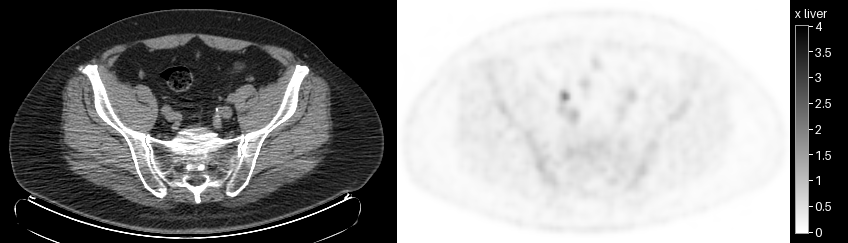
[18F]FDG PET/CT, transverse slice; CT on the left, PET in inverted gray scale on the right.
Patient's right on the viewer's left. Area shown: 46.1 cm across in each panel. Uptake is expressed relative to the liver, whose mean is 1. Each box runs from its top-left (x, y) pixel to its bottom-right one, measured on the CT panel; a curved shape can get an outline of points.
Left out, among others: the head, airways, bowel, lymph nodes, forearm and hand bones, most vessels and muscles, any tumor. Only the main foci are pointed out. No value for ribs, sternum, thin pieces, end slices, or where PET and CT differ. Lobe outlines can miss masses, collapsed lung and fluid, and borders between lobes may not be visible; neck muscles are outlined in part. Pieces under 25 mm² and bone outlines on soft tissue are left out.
Pelvic level.
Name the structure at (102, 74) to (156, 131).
Right iliopsoas muscle, about 0.3 x liver.
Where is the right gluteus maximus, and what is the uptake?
Outline (71, 155) (128, 177) (140, 187) (150, 202) (138, 203) (82, 176) (70, 166) (68, 157); about 0.3 x liver.
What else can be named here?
Right gluteus minimus: outline (82, 79) (88, 83) (98, 114) (114, 133) (100, 127) (88, 116) (80, 87); about 0.3 x liver
Left iliac vein: (218, 106) to (231, 119)
Left iliac bone: outline (298, 65) (306, 67) (308, 71) (300, 82) (294, 111) (267, 134) (261, 143) (247, 183) (235, 195) (230, 196) (226, 190) (239, 163) (243, 138) (262, 129) (276, 115); about 0.6 x liver
Left paraspinal muscles: (204, 189) to (221, 201)
Right iliac vein: (166, 112) to (176, 121)
Left gluteus maximus: outline (303, 158) (314, 160) (314, 165) (307, 172) (255, 200) (242, 200) (246, 191) (261, 175); about 0.2 x liver
Right paraspinal muscles: (170, 188) to (192, 202); about 0.3 x liver
Left gluteus minimus: outline (305, 77) (312, 80) (312, 86) (303, 114) (292, 124) (276, 131) (295, 111) (300, 85); about 0.3 x liver
Right iliac artery: (161, 105) to (170, 113)
Right gluteus medius: (63, 87) to (132, 169); about 0.3 x liver
Left gluteus medius: outline (318, 84) (325, 87) (327, 98) (324, 138) (302, 152) (257, 170) (258, 158) (268, 144) (305, 116) (313, 90); about 0.3 x liver
Left iliopsoas muscle: (231, 68) to (294, 131); about 0.3 x liver
Sacrum: (146, 130) to (242, 202); about 0.6 x liver
Right iliac bone: outline (88, 65) (96, 66) (114, 113) (127, 126) (145, 136) (149, 158) (165, 191) (162, 197) (156, 196) (144, 186) (128, 142) (99, 115) (93, 86) (81, 70); about 0.7 x liver
Left iliac artery: (227, 96) to (230, 101)